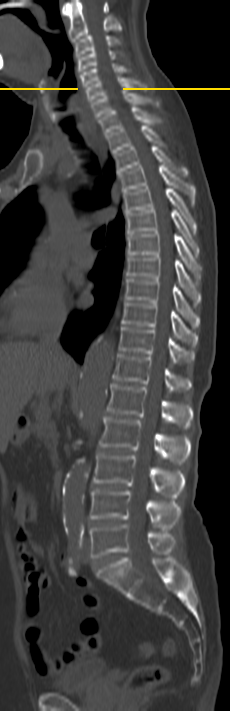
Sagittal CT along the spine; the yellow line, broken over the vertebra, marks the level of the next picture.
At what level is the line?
The line runs through the body of C6.
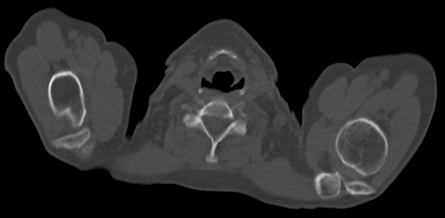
Axial CT, bone window.
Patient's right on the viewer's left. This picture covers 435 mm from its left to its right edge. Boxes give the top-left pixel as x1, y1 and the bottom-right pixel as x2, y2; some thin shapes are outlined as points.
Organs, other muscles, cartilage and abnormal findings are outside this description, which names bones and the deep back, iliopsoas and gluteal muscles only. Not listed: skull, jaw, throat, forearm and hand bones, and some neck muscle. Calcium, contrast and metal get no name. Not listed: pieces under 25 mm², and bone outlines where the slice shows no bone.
C6 vertebra: x1=197 y1=100 x2=245 y2=117 and outline 184,120 187,120 188,121 196,121 197,123 202,123 202,124 205,126 205,128 207,129 208,133 210,134 212,137 217,137 218,135 222,134 223,132 228,128 234,129 235,131 242,131 243,129 245,129 245,133 241,134 240,133 238,133 237,131 235,131 234,130 232,131 231,133 228,133 226,134 225,136 224,136 222,139 221,139 219,142 217,143 216,147 214,148 214,156 217,158 217,159 215,160 214,162 213,160 206,160 206,157 208,156 209,152 211,151 211,148 212,147 212,141 211,140 211,138 209,137 207,134 206,134 206,132 204,131 202,128 200,128 199,127 188,127 188,126 186,125 186,123 184,122 and x1=181 y1=105 x2=191 y2=110. The part of C7 is at x1=228 y1=120 x2=245 y2=130 and x1=184 y1=114 x2=203 y2=124. The left clavicle is at x1=313 y1=172 x2=340 y2=196. Right clavicle at x1=82 y1=137 x2=92 y2=153. The left humerus is at x1=335 y1=117 x2=388 y2=175. Right humerus: x1=47 y1=70 x2=86 y2=128. The left scapula is at x1=340 y1=173 x2=373 y2=195. Right scapula: x1=53 y1=128 x2=89 y2=148. The left deep back muscles (part) are at x1=220 y1=141 x2=245 y2=165. Right deep back muscles (part) at x1=177 y1=135 x2=203 y2=160.